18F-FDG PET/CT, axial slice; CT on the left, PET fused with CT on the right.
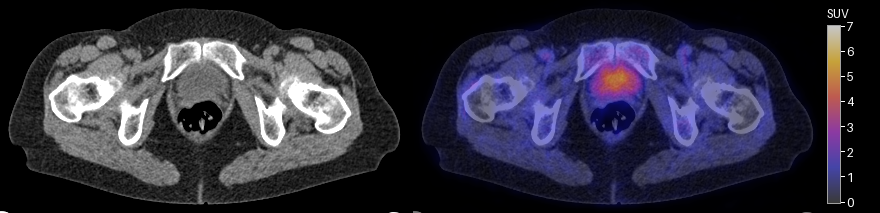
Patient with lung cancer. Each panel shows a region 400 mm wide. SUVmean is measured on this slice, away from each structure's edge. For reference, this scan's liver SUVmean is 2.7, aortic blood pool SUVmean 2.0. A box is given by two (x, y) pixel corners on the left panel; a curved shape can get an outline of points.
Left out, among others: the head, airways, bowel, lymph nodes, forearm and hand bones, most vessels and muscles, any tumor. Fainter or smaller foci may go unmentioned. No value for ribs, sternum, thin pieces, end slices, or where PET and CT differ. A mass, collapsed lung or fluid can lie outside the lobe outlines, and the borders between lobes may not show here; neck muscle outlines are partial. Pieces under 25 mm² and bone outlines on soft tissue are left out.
Pelvis.
| Structure | Location | Uptake |
|---|---|---|
| urinary bladder | (176, 59)-(228, 95) | peak SUV 5.1 in this picture |
| left femoral artery | (271, 45)-(278, 54) | - |
| right femoral artery | (126, 48)-(135, 57) | - |
| left femoral vein | (263, 48)-(272, 58) | - |
| left gluteus maximus | (223, 133)-(352, 184) | SUVmean 0.7 |
| right gluteus maximus | outline (51, 121) (85, 128) (120, 147) (152, 156) (173, 167) (176, 178) (172, 183) (153, 183) (72, 154) (52, 137) (49, 132) | SUVmean 0.8 |
| left iliopsoas | (283, 53)-(319, 80) | SUVmean 1.1 |
| right iliopsoas | (92, 53)-(122, 72) | SUVmean 0.9 |
| left pubic bone | (203, 41)-(244, 78) | SUVmean 1.7 |
| left ischium | (256, 98)-(284, 146) | SUVmean 1.4 |
| right pubic bone | (162, 41)-(199, 81) | SUVmean 1.7 |
| right ischium | (119, 99)-(147, 144) | SUVmean 1.3 |
| left femur | (279, 74)-(350, 133) | SUVmean 0.6 |
| right femur | (49, 75)-(118, 122) | SUVmean 0.8 |
On PET there is increased uptake at (191, 70)-(215, 89), in or next to the urinary bladder (peak SUV 5.1 in this picture).